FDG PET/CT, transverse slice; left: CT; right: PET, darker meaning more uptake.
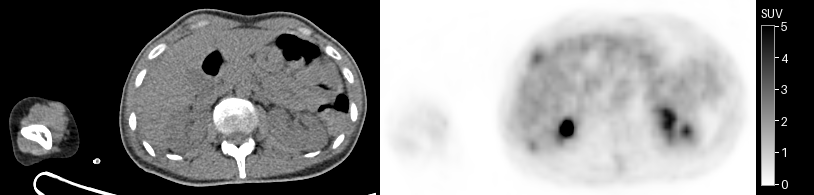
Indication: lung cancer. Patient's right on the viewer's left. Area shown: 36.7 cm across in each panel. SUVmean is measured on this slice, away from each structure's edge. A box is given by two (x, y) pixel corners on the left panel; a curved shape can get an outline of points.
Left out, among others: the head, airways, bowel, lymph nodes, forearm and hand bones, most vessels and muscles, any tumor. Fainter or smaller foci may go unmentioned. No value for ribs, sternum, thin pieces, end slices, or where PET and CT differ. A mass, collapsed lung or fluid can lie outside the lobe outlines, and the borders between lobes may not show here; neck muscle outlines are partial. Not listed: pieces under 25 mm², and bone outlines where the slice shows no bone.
Abdominal level.
Outlined structures:
Left kidney: (279, 126)-(285, 133) and (296, 134)-(307, 137)
Right kidney: (166, 111)-(188, 141); SUVmean 2.7
Liver: outline (202, 28) (279, 33) (259, 50) (236, 59) (226, 59) (218, 50) (209, 51) (199, 68) (202, 81) (195, 96) (182, 110) (172, 114) (165, 126) (170, 144) (165, 148) (155, 147) (146, 137) (137, 117) (143, 83) (168, 49); SUVmean 1.7
Pancreas: (223, 62)-(259, 81); SUVmean 1.2
Stomach: (254, 45)-(284, 71); SUVmean 1.8
Aorta: (236, 82)-(251, 96)
Inferior vena cava: (212, 85)-(228, 94)
Left deep back muscles: (246, 149)-(298, 176); SUVmean 0.5
Right deep back muscles: (183, 152)-(236, 176); SUVmean 0.5
Left psoas: (260, 112)-(265, 133)
Right psoas: (208, 125)-(211, 137)
Right humerus: (22, 124)-(51, 148); SUVmean 0.4
Vertebrae (parts of two levels): (214, 99)-(252, 123) and (221, 142)-(226, 152) and (224, 143)-(251, 176)
Right ribs: (149, 45)-(165, 57) and (137, 69)-(145, 85) and (129, 112)-(134, 128) and (143, 142)-(153, 154) and (166, 154)-(181, 159)
Left ribs: (326, 46)-(339, 57) and (343, 68)-(352, 81) and (351, 103)-(356, 119) and (334, 134)-(344, 147) and (306, 151)-(319, 156)
Increased uptake in or close to the left kidney lies at (284, 110)-(294, 128); peak SUV 4.9 in this picture. Increased uptake in or close to the right kidney lies at (179, 120)-(193, 136); peak above SUV 5, the top of the scale.